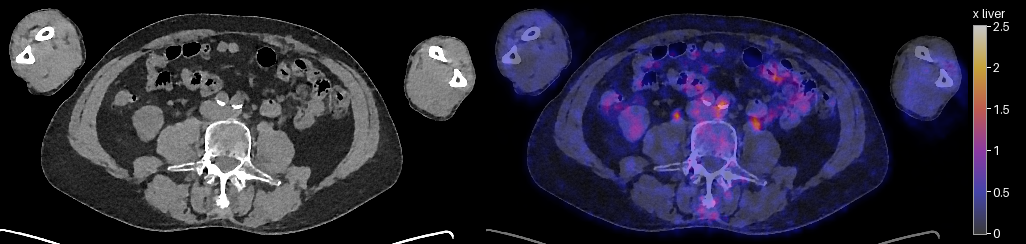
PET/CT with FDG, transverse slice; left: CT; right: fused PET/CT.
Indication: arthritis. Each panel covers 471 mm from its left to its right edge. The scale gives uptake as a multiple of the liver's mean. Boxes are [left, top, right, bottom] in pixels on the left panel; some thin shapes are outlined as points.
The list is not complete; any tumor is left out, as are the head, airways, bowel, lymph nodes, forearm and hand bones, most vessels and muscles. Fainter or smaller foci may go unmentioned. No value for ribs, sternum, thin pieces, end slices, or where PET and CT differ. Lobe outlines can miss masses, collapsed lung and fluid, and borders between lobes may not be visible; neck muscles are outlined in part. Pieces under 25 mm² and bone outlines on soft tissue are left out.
Abdomen.
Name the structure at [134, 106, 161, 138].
Right kidney.
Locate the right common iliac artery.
At [214, 92, 227, 105].
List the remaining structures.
Right psoas: [156, 118, 200, 160]; mean uptake 0.3 times the liver's
Left psoas: [256, 123, 290, 171]; mean uptake 0.3 times the liver's
Left common iliac artery: [231, 93, 243, 111]
Vertebra: outline 222,120 242,123 248,129 248,162 252,168 277,182 271,184 261,177 246,176 244,171 241,177 231,174 224,185 225,207 222,208 217,204 220,178 209,173 207,165 203,164 199,173 196,168 168,170 169,166 196,163 202,158 207,158 223,174 238,168 243,162 239,157 206,153 205,129; mean uptake 0.7 times the liver's
Right deep back muscles: [148, 175, 215, 220]; mean uptake 0.3 times the liver's
Inferior vena cava: [200, 100, 219, 116]
Left deep back muscles: [231, 184, 297, 223]; mean uptake 0.2 times the liver's